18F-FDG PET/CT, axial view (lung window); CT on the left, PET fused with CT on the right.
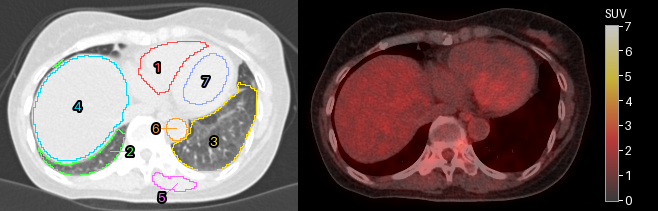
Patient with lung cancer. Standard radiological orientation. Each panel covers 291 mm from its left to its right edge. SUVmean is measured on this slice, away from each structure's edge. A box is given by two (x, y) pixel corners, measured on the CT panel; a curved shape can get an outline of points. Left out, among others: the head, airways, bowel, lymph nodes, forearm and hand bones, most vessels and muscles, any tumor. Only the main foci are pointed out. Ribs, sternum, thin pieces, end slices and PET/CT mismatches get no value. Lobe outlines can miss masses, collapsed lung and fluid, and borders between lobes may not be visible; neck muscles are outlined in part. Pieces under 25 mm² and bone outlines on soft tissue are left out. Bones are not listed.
Level of the lung bases and upper abdomen.
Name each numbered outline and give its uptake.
1: right ventricle, SUVmean 1.2, below the liver
2: right lower lobe, SUVmean 0.9, below the liver
3: left lower lobe, SUVmean 0.7, well below the liver
4: liver, SUVmean 1.8
5: left deep back muscles, SUVmean 0.7
6: aorta, SUVmean 1.4, below the liver
7: left ventricle, SUVmean 1.7, similar to the liver
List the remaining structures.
Right middle lobe: (81, 44)-(125, 58)
Left upper lobe: (237, 62)-(257, 89)
Myocardium: outline (207, 47) (220, 48) (229, 56) (234, 65) (233, 84) (225, 100) (213, 111) (189, 114) (181, 111) (170, 97) (170, 85) (184, 62); SUVmean 1.9, similar to the liver
Right atrium: (129, 70)-(156, 98)
Inferior vena cava: (123, 104)-(153, 118)
Right deep back muscles: (104, 172)-(142, 189); SUVmean 1.1